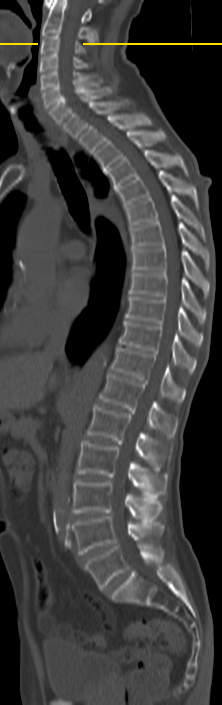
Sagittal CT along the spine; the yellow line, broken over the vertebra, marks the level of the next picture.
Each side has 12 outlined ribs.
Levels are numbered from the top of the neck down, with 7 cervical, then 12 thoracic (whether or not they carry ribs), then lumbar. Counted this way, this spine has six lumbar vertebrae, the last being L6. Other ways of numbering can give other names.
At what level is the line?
The slice is at C3.
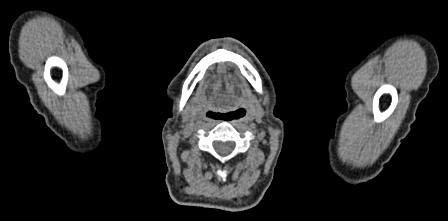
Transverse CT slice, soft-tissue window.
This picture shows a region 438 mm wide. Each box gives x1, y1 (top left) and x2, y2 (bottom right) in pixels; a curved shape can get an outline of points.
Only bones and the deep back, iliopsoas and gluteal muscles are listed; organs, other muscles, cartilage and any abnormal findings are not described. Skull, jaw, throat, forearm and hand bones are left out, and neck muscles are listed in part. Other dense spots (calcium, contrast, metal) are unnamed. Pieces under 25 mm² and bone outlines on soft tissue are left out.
Labeled structures:
- Part of C2: x1=218 y1=171 x2=225 y2=179
- C3: x1=198 y1=122 x2=253 y2=161
- Left humerus: x1=372 y1=84 x2=397 y2=122
- Right humerus: x1=44 y1=56 x2=67 y2=95